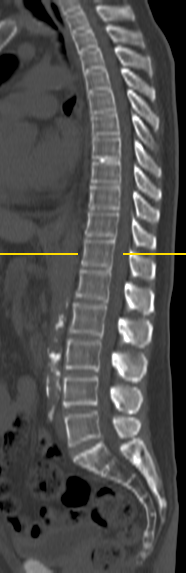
The yellow line on this side view shows where the following axial slice lies.
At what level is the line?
The slice is at T12.
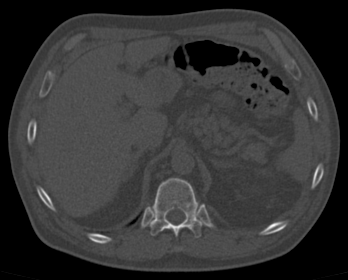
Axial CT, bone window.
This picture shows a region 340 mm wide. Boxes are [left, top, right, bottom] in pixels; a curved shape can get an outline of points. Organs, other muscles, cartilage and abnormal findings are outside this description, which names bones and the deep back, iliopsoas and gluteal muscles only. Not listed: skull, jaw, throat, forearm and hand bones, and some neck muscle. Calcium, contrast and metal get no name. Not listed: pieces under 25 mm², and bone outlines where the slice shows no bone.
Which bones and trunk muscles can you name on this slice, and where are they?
Anatomy:
T12 vertebra: [150, 177, 201, 237]
Left 8th rib: [292, 61, 300, 78]
Left 9th rib: [307, 97, 317, 118]
Left 10th rib: [312, 164, 323, 187]
Left 11th rib: [259, 221, 288, 233]
Left 12th rib: [197, 205, 214, 227]
Right 8th rib: [39, 71, 52, 96]
Right 9th rib: [27, 119, 35, 143]
Right 10th rib: [36, 185, 54, 209]
Right 11th rib: [87, 233, 111, 243]
Right 12th rib: [141, 207, 153, 227]
Left deep back muscles: [182, 233, 254, 257]
Right deep back muscles: [116, 233, 171, 255]